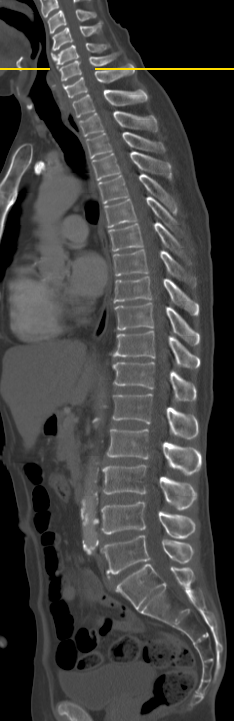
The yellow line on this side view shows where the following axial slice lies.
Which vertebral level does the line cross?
The line runs through the body of C6.
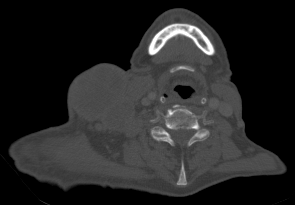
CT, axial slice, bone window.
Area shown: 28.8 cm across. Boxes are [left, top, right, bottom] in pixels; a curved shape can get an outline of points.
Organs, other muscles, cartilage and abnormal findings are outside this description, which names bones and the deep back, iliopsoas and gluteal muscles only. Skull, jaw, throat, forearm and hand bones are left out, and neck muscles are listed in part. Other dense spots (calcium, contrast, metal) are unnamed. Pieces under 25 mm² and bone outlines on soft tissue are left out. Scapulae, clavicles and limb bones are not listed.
The C6 vertebra is at [150, 104, 205, 130] and [186, 129, 209, 146] and [154, 135, 174, 146] and [203, 120, 213, 125]. Part of C7 at [177, 167, 186, 185] and [150, 126, 169, 136]. The left deep back muscles (part) are at [190, 144, 214, 170]. Right deep back muscles (part): [143, 146, 173, 171].